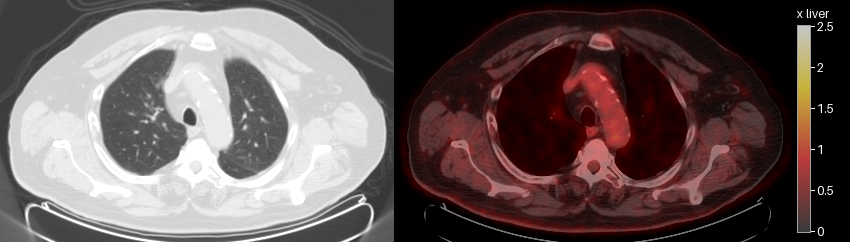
FDG PET/CT, transverse slice (lung window); left: CT; right: fused PET/CT.
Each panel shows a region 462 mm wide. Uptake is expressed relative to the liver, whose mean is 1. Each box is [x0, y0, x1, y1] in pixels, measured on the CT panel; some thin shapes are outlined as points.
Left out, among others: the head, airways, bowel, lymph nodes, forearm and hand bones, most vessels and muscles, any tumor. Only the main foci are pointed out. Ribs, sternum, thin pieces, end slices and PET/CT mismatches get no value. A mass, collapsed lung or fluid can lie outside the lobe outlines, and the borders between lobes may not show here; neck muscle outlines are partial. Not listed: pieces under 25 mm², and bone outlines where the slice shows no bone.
The slice passes through the chest.
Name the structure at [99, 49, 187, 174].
Right upper lobe, mean uptake 0.2 times the liver's.
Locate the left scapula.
Outline 319,144 327,145 330,149 316,158 304,179 301,185 304,197 301,202 294,202 291,192 284,187 256,197 257,190 293,180 304,172 309,166 314,147.
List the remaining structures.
Left deep back muscles: [195, 181, 223, 204]; mean uptake 0.3 times the liver's
Left ribs: [272, 81, 287, 107] and [288, 127, 296, 147] and outline 214,157 216,164 225,174 242,182 258,179 280,163 281,167 273,177 262,184 252,187 236,186 226,184 210,166
Right deep back muscles: [156, 179, 187, 201]; mean uptake 0.3 times the liver's
Left lower lobe: [218, 156, 256, 178]
Left upper lobe: [220, 58, 288, 172]; mean uptake 0.2 times the liver's
Right scapula: outline 61,140 69,143 75,163 85,173 102,183 120,186 129,193 125,195 120,191 100,191 91,195 93,184 90,179 75,166 65,148 54,145 54,142
Sternum: [191, 34, 215, 50]
Aorta: [185, 72, 231, 146]; mean uptake 0.8 times the liver's
Right ribs: [130, 41, 157, 61] and [93, 85, 102, 99] and [89, 113, 98, 130] and outline 95,146 98,146 126,174 140,177 155,176 155,179 144,183 129,182 120,178 103,162 and [173, 154, 181, 165]
Vertebrae (parts of two levels): [187, 139, 211, 157] and [174, 152, 222, 187]